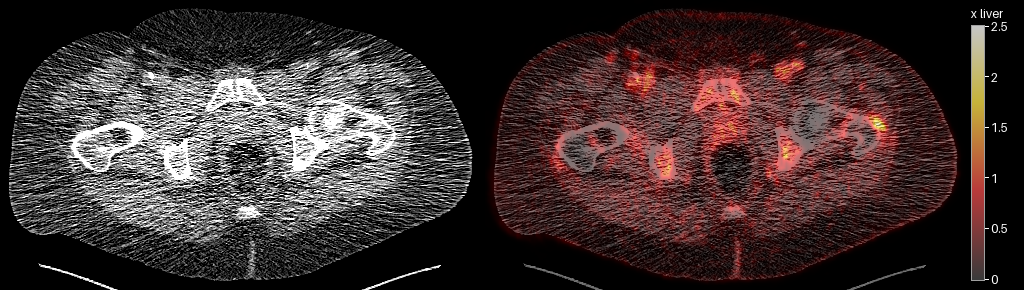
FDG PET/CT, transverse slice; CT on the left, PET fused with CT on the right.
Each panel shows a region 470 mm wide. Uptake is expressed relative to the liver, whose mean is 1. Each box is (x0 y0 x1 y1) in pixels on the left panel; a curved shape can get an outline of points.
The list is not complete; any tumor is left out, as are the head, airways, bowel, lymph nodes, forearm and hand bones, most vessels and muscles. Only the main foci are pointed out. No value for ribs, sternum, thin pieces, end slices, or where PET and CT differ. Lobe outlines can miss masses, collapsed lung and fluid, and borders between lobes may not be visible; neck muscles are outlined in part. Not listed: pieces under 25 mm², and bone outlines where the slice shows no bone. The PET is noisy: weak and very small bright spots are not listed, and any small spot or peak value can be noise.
Pelvis.
[{"structure": "left femoral artery", "location": "(306 58 319 70)"}, {"structure": "left femoral vein", "location": "(290 61 306 77)"}, {"structure": "right femoral vein", "location": "(159 75 168 83)"}, {"structure": "left gluteus maximus", "location": "(269 157 402 234)", "uptake": "about 0.3 x liver"}, {"structure": "right gluteus maximus", "location": "(82 178 220 242)", "uptake": "about 0.3 x liver"}, {"structure": "left iliopsoas muscle", "location": "(321 69 363 103)", "uptake": "about 0.2 x liver"}, {"structure": "right iliopsoas muscle", "location": "(115 84 143 114)", "uptake": "about 0.2 x liver"}, {"structure": "left acetabulum and ischium", "location": "(290 124 330 173)", "uptake": "about 0.7 x liver"}, {"structure": "left pubis", "location": "(236 77 267 105)", "uptake": "about 0.9 x liver"}, {"structure": "right ischium", "location": "(159 138 191 180)", "uptake": "about 0.8 x liver"}, {"structure": "right pubis", "location": "(206 78 234 111)", "uptake": "about 0.9 x liver"}, {"structure": "coccyx or lowest sacrum", "location": "(239 206 257 217)"}, {"structure": "left femur", "location": "(308 101 395 156)", "uptake": "about 0.3 x liver"}, {"structure": "right femur", "location": "(71 122 145 172)", "uptake": "about 0.2 x liver"}]